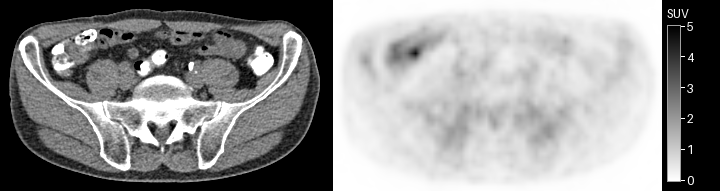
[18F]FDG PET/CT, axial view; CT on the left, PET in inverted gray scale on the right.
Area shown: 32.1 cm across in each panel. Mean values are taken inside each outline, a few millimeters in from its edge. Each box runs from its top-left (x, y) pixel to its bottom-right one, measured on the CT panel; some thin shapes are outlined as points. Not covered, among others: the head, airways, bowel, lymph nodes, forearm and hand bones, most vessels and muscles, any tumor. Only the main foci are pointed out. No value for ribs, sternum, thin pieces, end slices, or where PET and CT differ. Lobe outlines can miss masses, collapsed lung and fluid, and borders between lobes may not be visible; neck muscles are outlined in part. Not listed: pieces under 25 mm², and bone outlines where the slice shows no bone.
Pelvis.
| Structure | Location | Uptake |
|---|---|---|
| left iliac artery | (188, 61) to (200, 72) | - |
| right iliac artery | (119, 61) to (130, 71) | - |
| left iliac vein | (185, 72) to (203, 88) | - |
| right iliac vein | (119, 72) to (135, 88) | - |
| left paraspinal muscles | (167, 144) to (193, 171) | mean SUV 0.7 |
| right paraspinal muscles | (133, 146) to (157, 169) | mean SUV 0.6 |
| left gluteus maximus | (221, 133) to (280, 166) | mean SUV 0.5 |
| right gluteus maximus | (37, 129) to (101, 168) | mean SUV 0.6 |
| left gluteus medius | outline (301, 59) (307, 64) (307, 81) (294, 114) (243, 142) (231, 142) (231, 132) (239, 121) (277, 93) (295, 74) | mean SUV 0.6 |
| right gluteus medius | outline (17, 64) (21, 64) (48, 95) (89, 124) (93, 132) (90, 142) (37, 122) (28, 114) (17, 83) | mean SUV 0.6 |
| left iliopsoas muscle | (201, 59) to (280, 100) | mean SUV 0.7 |
| right iliopsoas muscle | (54, 61) to (120, 100) | mean SUV 0.7 |
| left iliac bone | outline (287, 30) (301, 38) (300, 54) (294, 68) (277, 88) (235, 118) (224, 139) (223, 151) (212, 165) (199, 168) (198, 139) (202, 126) (219, 114) (222, 102) (249, 101) (275, 80) (284, 58) (284, 33) | mean SUV 1.3 |
| right iliac bone | outline (28, 35) (35, 36) (38, 42) (41, 68) (51, 84) (76, 101) (101, 102) (104, 115) (121, 136) (126, 136) (129, 168) (116, 168) (108, 163) (101, 155) (101, 143) (87, 116) (47, 88) (28, 69) (19, 49) (22, 39) | mean SUV 1.2 |
| sacrum | (104, 96) to (220, 145) | mean SUV 1.4 |
| vertebra | (142, 76) to (181, 85) | - |